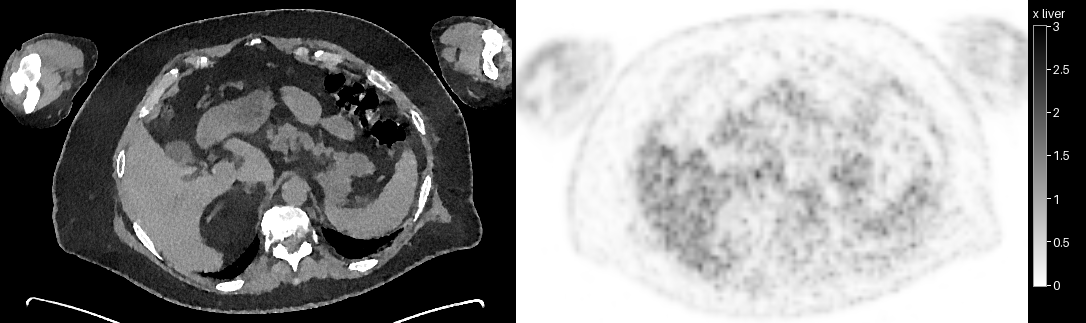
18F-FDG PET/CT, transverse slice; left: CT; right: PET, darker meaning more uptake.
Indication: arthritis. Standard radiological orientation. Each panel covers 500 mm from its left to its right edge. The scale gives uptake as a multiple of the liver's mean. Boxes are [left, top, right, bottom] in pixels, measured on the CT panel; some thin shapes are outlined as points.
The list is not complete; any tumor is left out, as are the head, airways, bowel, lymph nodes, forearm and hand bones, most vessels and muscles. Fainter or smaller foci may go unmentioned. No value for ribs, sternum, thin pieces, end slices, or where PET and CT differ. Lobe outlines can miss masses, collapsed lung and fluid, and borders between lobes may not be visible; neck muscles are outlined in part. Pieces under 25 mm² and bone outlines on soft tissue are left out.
Level of the lung bases and upper abdomen.
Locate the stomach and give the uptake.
At [198, 89, 274, 137] and [318, 164, 350, 203]; mean uptake 0.7 times the liver's.
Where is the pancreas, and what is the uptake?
Outline 287,122 306,132 313,141 331,148 333,153 363,153 374,164 374,169 366,174 351,174 331,157 324,154 316,157 303,147 286,152 272,149 267,130 270,127 275,130; mean uptake 0.5 times the liver's.
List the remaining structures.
Right deep back muscles: [249, 260, 290, 290]; mean uptake 0.3 times the liver's
Portal and splenic vein: [212, 160, 234, 174]
Right humerus: [17, 52, 40, 112]; mean uptake 0.3 times the liver's
Left deep back muscles: [300, 257, 345, 279]; mean uptake 0.4 times the liver's
Left humerus: [480, 29, 503, 78]; mean uptake 0.3 times the liver's
Right lower lobe: outline 256,238 257,252 240,273 231,278 209,275 234,264
Left lower lobe: [322, 228, 398, 258]; mean uptake 0.3 times the liver's
Aorta: [281, 179, 307, 204]; mean uptake 0.9 times the liver's
Gallbladder: [166, 141, 192, 163]; mean uptake 0.9 times the liver's
Left ribs: [368, 69, 390, 88] and [411, 111, 424, 133] and [415, 176, 430, 219] and [348, 259, 377, 270]
Inferior vena cava: [244, 176, 260, 183]
Spleen: [325, 150, 418, 238]; mean uptake 0.8 times the liver's
Right adrenal gland: [244, 184, 254, 194]
Liver: [124, 128, 272, 270]; here 1.0 times the whole liver's mean
Right ribs: [140, 106, 148, 116] and [117, 151, 123, 175] and [134, 222, 160, 258] and [215, 280, 244, 290]
Vertebrae (parts of two levels): [262, 207, 307, 252] and [299, 242, 309, 249] and [275, 247, 311, 270]; mean uptake 0.8 times the liver's